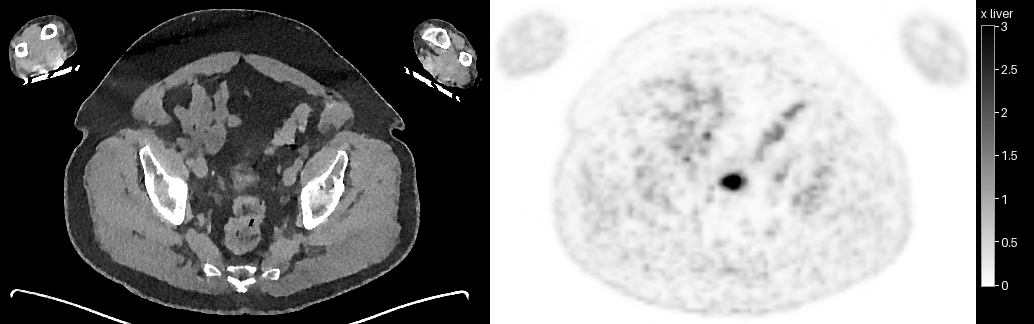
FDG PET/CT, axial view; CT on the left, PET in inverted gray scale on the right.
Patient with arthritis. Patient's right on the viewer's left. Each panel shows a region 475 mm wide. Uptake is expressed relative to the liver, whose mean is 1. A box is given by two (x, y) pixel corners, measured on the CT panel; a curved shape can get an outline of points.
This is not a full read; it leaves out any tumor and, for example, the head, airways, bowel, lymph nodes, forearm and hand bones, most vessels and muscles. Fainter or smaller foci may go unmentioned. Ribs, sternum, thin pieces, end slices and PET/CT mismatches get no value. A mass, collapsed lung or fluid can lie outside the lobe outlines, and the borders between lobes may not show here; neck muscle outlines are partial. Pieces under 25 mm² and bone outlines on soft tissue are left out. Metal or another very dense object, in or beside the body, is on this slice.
Pelvic level.
Left external iliac artery at (294, 157)-(302, 168). The right external iliac artery is at (186, 156)-(195, 165). Left external iliac vein at (283, 165)-(298, 185). The right external iliac vein is at (193, 157)-(207, 176). Left gluteus maximus outline (390, 222) (395, 238) (381, 258) (295, 292) (279, 289) (280, 277) (303, 260) (375, 233): mean uptake 0.2 times the liver's. The right gluteus maximus is at (96, 217)-(204, 289), mean uptake 0.3 times the liver's. Left gluteus medius, (320, 146)-(395, 242), mean uptake 0.3 times the liver's. Right gluteus medius (88, 149)-(148, 232): mean uptake 0.4 times the liver's. The left gluteus minimus is at outline (356, 153) (362, 154) (361, 188) (347, 210) (335, 221) (330, 221) (350, 184) (351, 157), mean uptake 0.3 times the liver's. Right gluteus minimus outline (125, 146) (133, 151) (136, 178) (159, 216) (143, 208) (126, 187) (120, 172) (120, 151): mean uptake 0.3 times the liver's. Left iliopsoas (300, 133)-(350, 182): mean uptake 0.3 times the liver's. The right iliopsoas is at (137, 133)-(185, 178), mean uptake 0.3 times the liver's. Left ilium (301, 152)-(348, 229): mean uptake 0.6 times the liver's. The right ilium is at (140, 147)-(186, 224), mean uptake 0.5 times the liver's. Sacrum (227, 267)-(256, 292) and (204, 265)-(220, 275) and (263, 270)-(279, 280): mean uptake 0.5 times the liver's.
There is also increased uptake at (231, 174)-(252, 189) (peak above 3 times the liver's mean, the top of the scale).